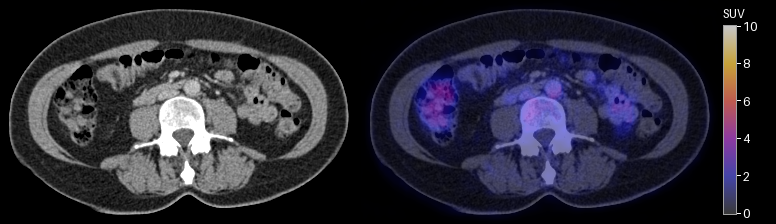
PET/CT with FDG, axial view; CT on the left, PET fused with CT on the right.
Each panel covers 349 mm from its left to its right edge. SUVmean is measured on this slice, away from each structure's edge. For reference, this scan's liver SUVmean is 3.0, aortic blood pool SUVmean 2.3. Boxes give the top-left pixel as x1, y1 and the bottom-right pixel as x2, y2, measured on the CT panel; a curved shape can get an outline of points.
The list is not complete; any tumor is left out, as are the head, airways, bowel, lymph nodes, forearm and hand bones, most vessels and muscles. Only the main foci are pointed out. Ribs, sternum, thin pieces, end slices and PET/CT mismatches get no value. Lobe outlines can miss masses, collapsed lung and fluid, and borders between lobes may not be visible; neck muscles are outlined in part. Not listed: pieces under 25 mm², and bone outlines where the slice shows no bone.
Abdominal level.
| Structure | Location | Uptake |
|---|---|---|
| aorta | x1=183 y1=80 x2=199 y2=94 | - |
| IVC | x1=158 y1=91 x2=176 y2=99 | - |
| left paraspinal muscles | x1=195 y1=148 x2=250 y2=190 | mean SUV 0.7 |
| right paraspinal muscles | x1=120 y1=154 x2=179 y2=193 | mean SUV 0.8 |
| left psoas muscle | x1=205 y1=100 x2=234 y2=133 | mean SUV 0.8 |
| right psoas muscle | x1=131 y1=106 x2=157 y2=139 | mean SUV 0.7 |
| vertebrae (parts of two levels) | outline 175,97 196,101 204,115 205,130 231,140 211,137 208,140 210,148 206,151 196,140 189,144 195,134 193,128 180,127 170,134 179,145 172,144 164,154 160,153 162,149 157,144 135,147 160,137 160,109 165,101 and x1=192 y1=143 x2=204 y2=153 and x1=168 y1=146 x2=176 y2=154 and x1=182 y1=163 x2=193 y2=182 | mean SUV 2.2 |